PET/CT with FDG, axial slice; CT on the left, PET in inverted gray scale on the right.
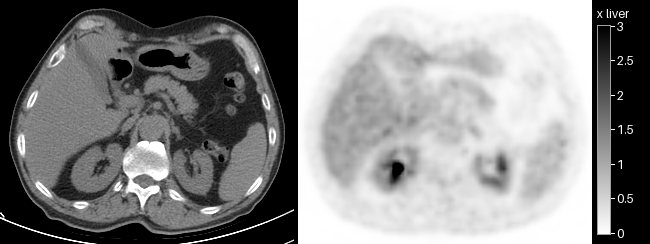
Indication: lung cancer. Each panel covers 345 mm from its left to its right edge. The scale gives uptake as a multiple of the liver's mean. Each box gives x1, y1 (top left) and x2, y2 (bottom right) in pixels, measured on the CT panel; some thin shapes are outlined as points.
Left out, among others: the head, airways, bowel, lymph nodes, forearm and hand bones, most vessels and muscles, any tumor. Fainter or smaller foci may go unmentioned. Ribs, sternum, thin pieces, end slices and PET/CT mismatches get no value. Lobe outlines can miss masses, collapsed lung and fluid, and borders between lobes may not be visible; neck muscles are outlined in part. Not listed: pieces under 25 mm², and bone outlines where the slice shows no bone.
Abdomen.
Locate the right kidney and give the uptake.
At x1=71 y1=143 x2=122 y2=191; mean uptake 1.4 times the liver's.
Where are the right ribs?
At x1=27 y1=91 x2=37 y2=107 and x1=18 y1=135 x2=24 y2=154 and x1=36 y1=182 x2=50 y2=197 and x1=114 y1=182 x2=121 y2=190 and x1=74 y1=202 x2=87 y2=207.
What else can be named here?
Stomach: x1=135 y1=46 x2=209 y2=79; mean uptake 0.7 times the liver's
Left deep back muscles: x1=147 y1=197 x2=199 y2=225; mean uptake 0.4 times the liver's
Left ribs: x1=262 y1=94 x2=269 y2=109 and x1=270 y1=129 x2=275 y2=144 and x1=247 y1=177 x2=261 y2=194 and x1=169 y1=190 x2=183 y2=200 and x1=201 y1=207 x2=218 y2=213
Gallbladder: x1=75 y1=42 x2=106 y2=96
Left adrenal gland: x1=174 y1=127 x2=180 y2=138
Spleen: x1=219 y1=123 x2=266 y2=200; mean uptake 0.8 times the liver's
Inferior vena cava: x1=121 y1=118 x2=134 y2=131
Aorta: x1=138 y1=115 x2=166 y2=140; mean uptake 0.8 times the liver's
Right adrenal gland: x1=119 y1=132 x2=124 y2=135
Vertebrae (parts of two levels): x1=139 y1=144 x2=165 y2=155 and x1=122 y1=155 x2=166 y2=208
Left kidney: x1=174 y1=150 x2=212 y2=193; mean uptake 1.5 times the liver's
Portal and splenic vein: x1=119 y1=96 x2=138 y2=106 and x1=161 y1=95 x2=178 y2=114
Liver: x1=25 y1=46 x2=127 y2=186 and x1=79 y1=33 x2=128 y2=68 and x1=172 y1=45 x2=188 y2=51 and x1=138 y1=45 x2=156 y2=51; mean uptake on this slice 1.1 times the whole liver's mean
Pancreas: x1=144 y1=75 x2=197 y2=120; mean uptake 0.8 times the liver's
Right deep back muscles: x1=86 y1=195 x2=136 y2=218; mean uptake 0.3 times the liver's
On PET there is increased uptake at x1=201 y1=161 x2=207 y2=170, in or next to the left kidney (peak uptake 2.4 times the liver's mean). Increased uptake in or close to the right kidney lies at x1=89 y1=161 x2=106 y2=183; peak over 3 x liver, where the scale ends.